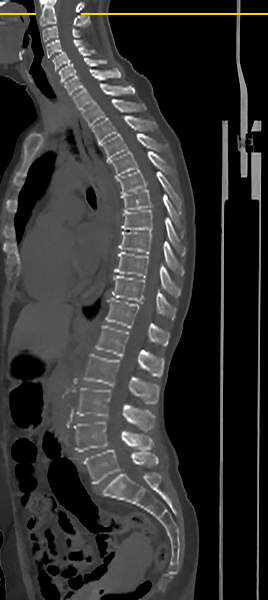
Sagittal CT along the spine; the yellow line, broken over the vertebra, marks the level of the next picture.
The line crosses the C2 vertebral body.
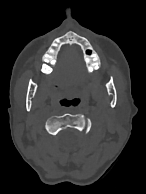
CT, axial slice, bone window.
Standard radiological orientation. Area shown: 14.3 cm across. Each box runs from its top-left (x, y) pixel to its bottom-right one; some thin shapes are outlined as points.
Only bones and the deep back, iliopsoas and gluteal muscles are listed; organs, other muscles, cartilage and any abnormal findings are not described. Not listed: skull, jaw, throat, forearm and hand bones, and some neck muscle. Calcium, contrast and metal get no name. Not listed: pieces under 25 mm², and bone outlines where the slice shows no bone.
Anatomy:
- C2 vertebra: (46, 112) to (88, 136)